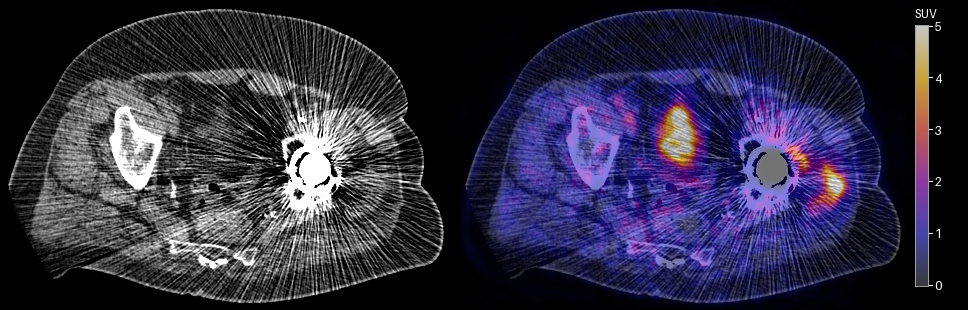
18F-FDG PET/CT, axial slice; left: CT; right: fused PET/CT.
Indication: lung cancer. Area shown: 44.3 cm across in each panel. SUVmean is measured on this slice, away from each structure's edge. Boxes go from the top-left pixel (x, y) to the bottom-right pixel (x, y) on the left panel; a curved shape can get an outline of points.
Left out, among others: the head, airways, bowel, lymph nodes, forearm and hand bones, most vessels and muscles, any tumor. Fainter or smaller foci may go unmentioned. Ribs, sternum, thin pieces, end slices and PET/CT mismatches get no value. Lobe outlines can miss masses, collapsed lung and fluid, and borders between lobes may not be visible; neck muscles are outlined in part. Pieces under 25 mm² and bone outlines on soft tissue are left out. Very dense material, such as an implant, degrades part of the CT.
Pelvic level.
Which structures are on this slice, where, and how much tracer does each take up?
Anatomy and uptake:
- Left external iliac or femoral artery: (298, 108) to (315, 121)
- Right external iliac artery: (157, 96) to (166, 109)
- Right external iliac or femoral vein: (164, 108) to (177, 135)
- Left gluteus maximus: (260, 221) to (388, 275); SUVmean 0.7
- Right gluteus maximus: (35, 187) to (168, 266); SUVmean 0.8
- Right gluteus medius: (54, 110) to (116, 197); SUVmean 1.0
- Right gluteus minimus: (89, 102) to (117, 174); SUVmean 1.0
- Left iliopsoas: (337, 116) to (351, 126)
- Right iliopsoas: (109, 84) to (162, 132); SUVmean 1.2
- Left hip bone: (281, 128) to (337, 212); SUVmean 1.1
- Right ilium: (109, 107) to (162, 189); SUVmean 1.2
- Sacrum: (169, 239) to (230, 267) and (232, 248) to (256, 264); SUVmean 0.8
- Left femur: (298, 152) to (331, 185); SUVmean 0.0
There is also increased uptake at (204, 108) to (236, 159) and (371, 174) to (385, 194) (brightest of these: peak above SUV 5, the top of the scale).